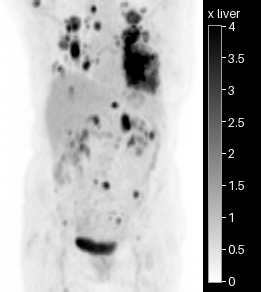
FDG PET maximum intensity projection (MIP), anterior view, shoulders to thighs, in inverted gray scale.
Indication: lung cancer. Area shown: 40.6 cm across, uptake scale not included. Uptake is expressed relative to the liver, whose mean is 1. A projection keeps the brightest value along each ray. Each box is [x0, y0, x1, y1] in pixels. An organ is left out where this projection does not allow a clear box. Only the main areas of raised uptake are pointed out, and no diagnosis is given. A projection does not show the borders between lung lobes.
Visible uptake, head to foot:
Liver: [44, 71, 127, 157]; projected value about 1.1 x the liver's mean
Left kidney: [121, 109, 152, 157]; peak above 4 times the liver's mean, the top of the scale
Right adrenal gland: [86, 115, 96, 125]; projected value about 2.1 x the liver's mean
Right kidney: [62, 119, 97, 167]; peak uptake 2.7 times the liver's mean
Urinary bladder: [73, 234, 118, 257]; peak above 4 times the liver's mean, the top of the scale
An area of increased uptake lies in the right lung field, in or next to the right lower lobe, covering [60, 15, 80, 61]; peak above 4 times the liver's mean, the top of the scale. Increased uptake in the chest, left of the midline covers [119, 24, 160, 92] (peak above 4 times the liver's mean, the top of the scale). There is a focus of increased uptake in the right lung field, in or next to the right middle lobe (peak above 4 times the liver's mean, the top of the scale), at [81, 56, 91, 70]. There is a focus of increased uptake over the right thyroid lobe (peak uptake 3.9 times the liver's mean), at [89, 4, 97, 15]. A focus of increased uptake lies over the spine, at [110, 101, 118, 107]; peak uptake 3.7 times the liver's mean. A focus of increased uptake lies over the spine, at [102, 181, 110, 190]; peak uptake 3.7 times the liver's mean. At the edge of a vertebra, degenerative change or muscle can take up FDG; infection, inflammation or a tumor can look the same.
Further areas of uptake project over the abdomen or pelvis at [149, 131, 154, 140]; peak uptake 3.1 times the liver's mean.